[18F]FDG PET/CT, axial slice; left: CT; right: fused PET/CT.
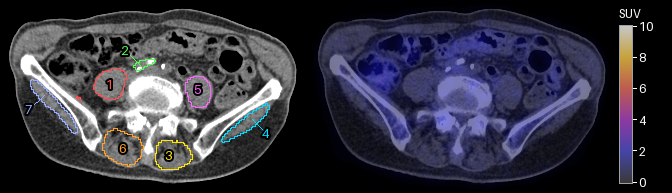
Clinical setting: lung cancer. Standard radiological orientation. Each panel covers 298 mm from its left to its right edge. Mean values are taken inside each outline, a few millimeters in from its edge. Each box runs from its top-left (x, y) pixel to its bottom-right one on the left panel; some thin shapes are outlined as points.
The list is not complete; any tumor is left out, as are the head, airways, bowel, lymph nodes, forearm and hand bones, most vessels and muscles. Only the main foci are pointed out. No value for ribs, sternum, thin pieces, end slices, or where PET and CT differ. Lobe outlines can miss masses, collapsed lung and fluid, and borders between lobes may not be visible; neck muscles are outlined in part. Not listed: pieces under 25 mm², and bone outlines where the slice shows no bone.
Level of the iliac crests.
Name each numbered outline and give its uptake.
1: right psoas, SUVmean about 0.9
2: right common iliac artery
3: left deep back muscles, SUVmean about 0.6
4: left gluteus medius, SUVmean about 0.6
5: left psoas, SUVmean about 0.9
6: right deep back muscles, SUVmean about 0.6
7: right gluteus medius, SUVmean about 0.7
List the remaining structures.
Left common iliac artery: (162, 63) to (172, 73)
Left iliac vein: (145, 67) to (161, 73)
Right iliac vein: (127, 71) to (135, 81)
Left ilium: outline (270, 79) (280, 82) (277, 98) (262, 102) (231, 122) (215, 140) (210, 152) (201, 159) (193, 143) (202, 128) (254, 97); SUVmean about 1.2
Right ilium: outline (24, 54) (32, 54) (58, 87) (94, 114) (101, 134) (94, 150) (88, 149) (78, 123) (61, 100) (37, 78) (22, 70); SUVmean about 1.3
Vertebrae (parts of two levels): (128, 76) to (181, 106) and (108, 107) to (154, 129) and (159, 114) to (195, 133) and (135, 123) to (141, 130) and (162, 128) to (169, 133) and (145, 142) to (152, 152); SUVmean about 1.6